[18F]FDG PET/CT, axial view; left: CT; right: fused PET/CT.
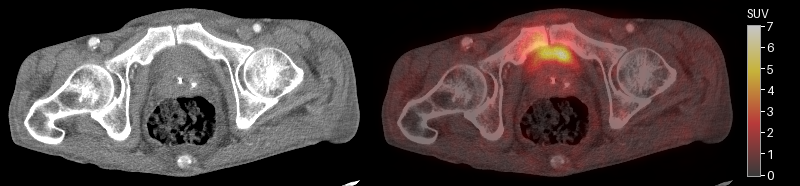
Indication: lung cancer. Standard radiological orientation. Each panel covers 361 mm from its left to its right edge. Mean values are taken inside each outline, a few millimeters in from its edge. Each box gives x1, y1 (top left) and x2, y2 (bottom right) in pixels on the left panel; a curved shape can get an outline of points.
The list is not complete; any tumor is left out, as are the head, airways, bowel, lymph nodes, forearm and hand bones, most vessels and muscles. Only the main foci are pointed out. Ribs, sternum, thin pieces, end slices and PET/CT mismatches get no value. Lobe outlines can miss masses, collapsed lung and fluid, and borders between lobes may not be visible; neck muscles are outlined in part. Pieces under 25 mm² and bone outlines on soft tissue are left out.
The slice passes through the pelvis.
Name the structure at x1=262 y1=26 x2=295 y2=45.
Left iliopsoas, SUVmean 0.6.
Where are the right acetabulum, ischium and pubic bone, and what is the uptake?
Outline 160,26 171,29 173,44 155,54 148,64 137,64 128,72 130,131 124,139 115,141 92,117 92,112 118,98 122,91 119,75 106,67 106,61 136,45 149,28; SUVmean 1.4.
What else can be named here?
Right femur: x1=24 y1=63 x2=114 y2=144; SUVmean 0.4
Left gluteus maximus: outline 320,109 341,114 336,130 261,156 227,164 211,161 215,152 240,138 267,131; SUVmean 0.6
Left femoral artery: x1=252 y1=23 x2=261 y2=31
Left femur: x1=244 y1=47 x2=304 y2=100; SUVmean 0.5
Coccyx or lowest sacrum: x1=177 y1=155 x2=190 y2=165
Left femoral vein: x1=239 y1=25 x2=251 y2=39
Right iliopsoas: x1=58 y1=48 x2=87 y2=67; SUVmean 0.5
Right femoral artery: x1=89 y1=37 x2=98 y2=47
Urinary bladder: x1=159 y1=48 x2=202 y2=71; peak SUV 6.6 in this picture
Right gluteus maximus: x1=62 y1=138 x2=162 y2=170; SUVmean 0.5
Right femoral vein: x1=100 y1=40 x2=111 y2=51
Left acetabulum, ischium and pubic bone: outline 192,23 199,23 206,32 220,40 253,48 253,54 239,66 239,84 257,94 276,98 276,102 247,128 239,128 235,122 237,103 228,66 221,59 179,44 175,34 177,26; SUVmean 1.1